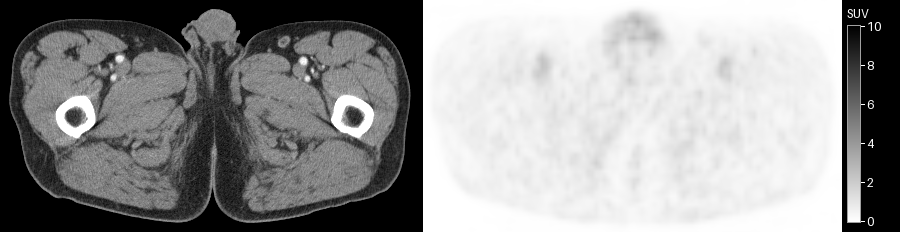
18F-FDG PET/CT, axial slice; CT on the left, PET in inverted gray scale on the right.
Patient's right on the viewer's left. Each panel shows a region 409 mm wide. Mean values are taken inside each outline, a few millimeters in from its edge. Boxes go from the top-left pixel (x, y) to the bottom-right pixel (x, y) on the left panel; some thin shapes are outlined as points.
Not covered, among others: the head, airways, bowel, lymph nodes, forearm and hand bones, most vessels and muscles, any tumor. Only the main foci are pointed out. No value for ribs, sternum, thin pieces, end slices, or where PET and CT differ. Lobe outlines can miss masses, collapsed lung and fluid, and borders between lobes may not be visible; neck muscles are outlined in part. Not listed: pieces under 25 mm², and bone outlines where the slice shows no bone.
Level of the upper thighs, below the pelvic bones.
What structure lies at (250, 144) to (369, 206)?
Left gluteus maximus, SUVmean 0.6.
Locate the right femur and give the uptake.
At (56, 95) to (95, 137); SUVmean 0.6.
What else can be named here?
Left femur: (331, 95) to (373, 137); SUVmean 0.5
Right gluteus maximus: (62, 147) to (172, 204); SUVmean 0.6